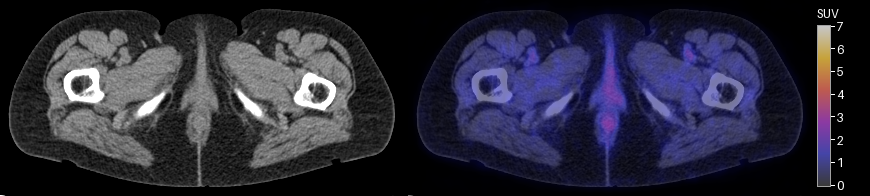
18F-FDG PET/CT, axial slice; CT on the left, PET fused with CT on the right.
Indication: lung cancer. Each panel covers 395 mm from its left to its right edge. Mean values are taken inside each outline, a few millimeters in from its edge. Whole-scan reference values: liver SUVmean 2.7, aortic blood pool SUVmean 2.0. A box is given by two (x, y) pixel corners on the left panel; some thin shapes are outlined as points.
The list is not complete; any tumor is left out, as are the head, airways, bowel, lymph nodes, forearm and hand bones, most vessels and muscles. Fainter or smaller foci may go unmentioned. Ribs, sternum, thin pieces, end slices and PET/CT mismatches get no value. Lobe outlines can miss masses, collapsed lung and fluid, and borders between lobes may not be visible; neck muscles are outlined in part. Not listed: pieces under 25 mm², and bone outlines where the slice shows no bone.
Pelvic level.
The left gluteus maximus is at (258, 117)-(346, 162), mean SUV 0.7. Right gluteus maximus (55, 111)-(147, 162): mean SUV 0.7. Left ischiopubic ramus and ischium: (236, 89)-(261, 116). The right ischiopubic ramus and ischium are at (138, 92)-(164, 116). The left femur is at (294, 73)-(335, 109), mean SUV 0.7. Right femur (64, 68)-(103, 102): mean SUV 0.8.